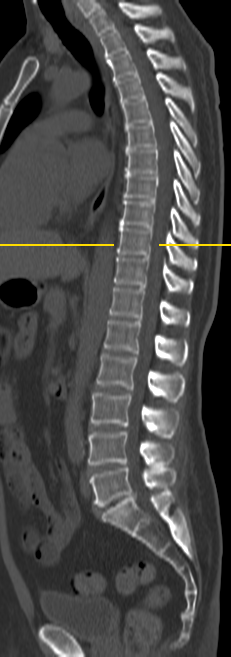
Sagittal CT along the spine; the yellow line, broken over the vertebra, marks the level of the next picture.
The line runs through the body of T10.
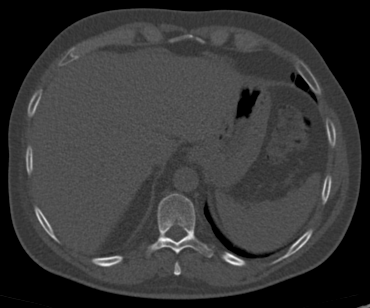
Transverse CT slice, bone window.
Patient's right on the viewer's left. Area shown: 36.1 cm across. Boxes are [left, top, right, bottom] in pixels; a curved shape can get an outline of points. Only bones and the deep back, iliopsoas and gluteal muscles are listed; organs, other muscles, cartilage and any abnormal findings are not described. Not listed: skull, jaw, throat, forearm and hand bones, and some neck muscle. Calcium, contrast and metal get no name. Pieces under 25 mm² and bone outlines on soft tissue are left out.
Part of T9 at [175, 262, 180, 275]. T10 vertebra: [145, 194, 212, 256]. Left 6th rib at [296, 62, 320, 95]. The left 7th rib is at [327, 119, 335, 147]. Left 8th rib: [322, 176, 331, 204]. Left 9th rib at [270, 230, 311, 264]. The left 10th rib is at [221, 253, 243, 264]. The right 6th rib is at [59, 48, 77, 65]. Right 7th rib: [28, 90, 41, 116]. Right 8th rib: [27, 146, 32, 176]. Right 9th rib: [36, 208, 60, 242]. Right 10th rib: [93, 256, 123, 266]. Left deep back muscles: [182, 253, 238, 282]. Right deep back muscles at [112, 251, 172, 279].